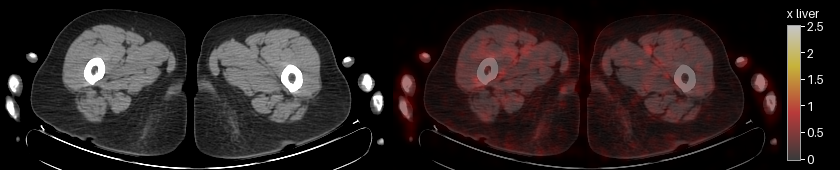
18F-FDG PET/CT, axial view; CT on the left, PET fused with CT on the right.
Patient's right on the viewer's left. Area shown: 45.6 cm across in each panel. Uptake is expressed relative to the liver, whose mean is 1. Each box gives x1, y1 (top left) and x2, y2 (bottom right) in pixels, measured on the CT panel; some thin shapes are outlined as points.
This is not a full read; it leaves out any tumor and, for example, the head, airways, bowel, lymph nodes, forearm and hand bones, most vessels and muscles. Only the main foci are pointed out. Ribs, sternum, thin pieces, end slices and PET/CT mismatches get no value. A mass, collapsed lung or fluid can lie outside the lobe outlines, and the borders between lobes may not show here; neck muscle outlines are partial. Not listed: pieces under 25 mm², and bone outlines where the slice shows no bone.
Upper thighs.
| Structure | Location | Uptake |
|---|---|---|
| left gluteus maximus | x1=275 y1=101 x2=300 y2=120 | mean uptake 0.2 times the liver's |
| right gluteus maximus | x1=81 y1=96 x2=102 y2=115 | mean uptake 0.2 times the liver's |
| left femur | x1=281 y1=65 x2=302 y2=92 | mean uptake 0.1 times the liver's |
| right femur | x1=84 y1=57 x2=104 y2=83 | mean uptake 0.2 times the liver's |